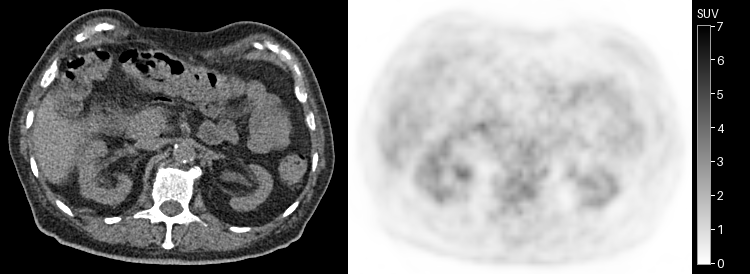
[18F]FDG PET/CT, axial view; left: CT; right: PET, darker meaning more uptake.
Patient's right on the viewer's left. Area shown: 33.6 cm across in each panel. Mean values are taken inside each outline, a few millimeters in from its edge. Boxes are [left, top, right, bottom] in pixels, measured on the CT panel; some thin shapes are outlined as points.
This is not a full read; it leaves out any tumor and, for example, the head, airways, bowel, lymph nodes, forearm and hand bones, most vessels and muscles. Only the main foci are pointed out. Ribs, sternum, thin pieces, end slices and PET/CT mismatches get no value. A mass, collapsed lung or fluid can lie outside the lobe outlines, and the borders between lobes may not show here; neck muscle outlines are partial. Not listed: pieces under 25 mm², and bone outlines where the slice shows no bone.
The slice passes through the abdomen.
Outlined structures:
- Left kidney: [230, 163, 273, 210]; SUVmean 2.2
- Right kidney: [78, 140, 131, 204]; SUVmean 2.3
- Liver: [33, 93, 100, 182]; SUVmean 1.7
- Pancreas: [127, 107, 166, 139]; SUVmean 2.1
- Aorta: [173, 140, 194, 161]; SUVmean 2.4
- Inferior vena cava: [137, 137, 162, 149]
- Left deep back muscles: [175, 224, 237, 250]; SUVmean 0.9
- Right deep back muscles: [90, 220, 163, 244]; SUVmean 0.8
- Left psoas: [197, 199, 202, 207]
- Right psoas: [140, 194, 145, 202]
- Vertebra: outline 164,168 187,171 194,177 186,206 188,212 197,218 184,223 176,221 171,225 171,247 163,246 167,233 164,220 153,221 147,216 134,215 154,205 153,184; SUVmean 2.5
- Right ribs: [41, 67, 55, 86] and [27, 111, 32, 127] and [30, 157, 37, 175] and [56, 200, 71, 213] and [104, 217, 119, 223]
- Left ribs: [295, 87, 306, 101] and [307, 113, 314, 129] and [314, 153, 317, 169] and [284, 202, 297, 215] and [230, 227, 249, 232]